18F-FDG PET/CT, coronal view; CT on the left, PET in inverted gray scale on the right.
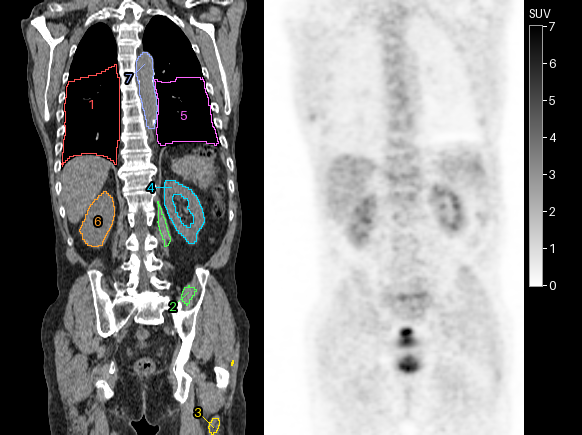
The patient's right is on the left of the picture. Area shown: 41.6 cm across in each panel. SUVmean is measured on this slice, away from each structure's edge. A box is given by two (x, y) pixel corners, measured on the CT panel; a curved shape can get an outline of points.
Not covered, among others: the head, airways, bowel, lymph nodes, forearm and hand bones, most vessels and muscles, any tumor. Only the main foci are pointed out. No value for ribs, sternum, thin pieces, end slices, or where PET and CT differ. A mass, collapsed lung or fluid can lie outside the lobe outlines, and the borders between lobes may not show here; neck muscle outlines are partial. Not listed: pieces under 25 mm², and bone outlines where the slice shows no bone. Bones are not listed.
The plane lies in the back part of the trunk.
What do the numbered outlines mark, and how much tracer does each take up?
1: right lower lobe, SUVmean about 0.6, well below the liver
2: left iliopsoas, SUVmean about 0.9
3: left gluteus maximus, SUVmean about 0.6
4: left kidney, SUVmean about 2.2, similar to the liver
5: left lower lobe, SUVmean about 0.3, well below the liver
6: right kidney, SUVmean about 2.6, above the liver
7: aorta, SUVmean about 1.4, below the liver
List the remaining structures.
Liver: (61, 156)-(110, 222); SUVmean about 2.0
Left upper lobe: (143, 15)-(202, 81); SUVmean about 0.5, well below the liver
Right upper lobe: (68, 24)-(116, 80); SUVmean about 0.6, well below the liver
Spleen: (171, 154)-(218, 190); SUVmean about 1.9, similar to the liver
Left deep back muscles: (135, 0)-(145, 3)
Right deep back muscles: (105, 0)-(119, 6)
Right gluteus maximus: (54, 330)-(89, 432); SUVmean about 0.8
Left gluteus medius: (201, 277)-(232, 363); SUVmean about 1.1
Right gluteus medius: (66, 274)-(92, 336); SUVmean about 1.0
Right psoas: (120, 206)-(123, 235)
Increased uptake in or close to the left kidney lies at (190, 204)-(192, 207); peak SUV 4.3 in this picture. On PET there is increased uptake at (100, 219)-(103, 222), in or next to the right kidney (peak SUV 4.1 in this picture).
Further areas of uptake in the abdomen or pelvis: (135, 356)-(152, 372) and (136, 328)-(148, 346); brightest of these: peak over SUV 7, where the scale ends.